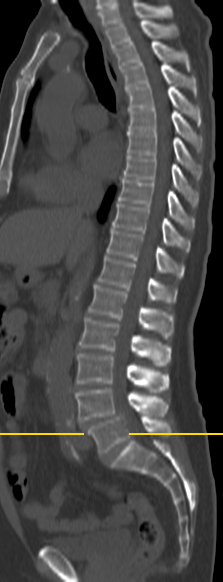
Sagittal CT along the spine; the yellow line, broken over the vertebra, marks the level of the next picture.
The slice is at L5.
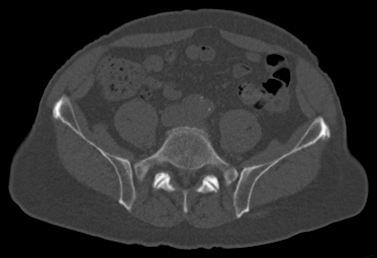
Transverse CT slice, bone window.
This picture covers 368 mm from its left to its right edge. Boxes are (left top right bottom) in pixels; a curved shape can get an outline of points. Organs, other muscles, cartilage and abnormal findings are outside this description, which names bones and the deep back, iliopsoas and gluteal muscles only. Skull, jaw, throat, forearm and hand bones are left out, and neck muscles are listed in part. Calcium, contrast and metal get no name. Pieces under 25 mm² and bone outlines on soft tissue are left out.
Anatomy:
- L5 vertebra: (142 126 227 168) and (157 179 173 190) and (197 180 215 191) and (183 192 187 212)
- Left ilium: outline 319,116 329,128 329,138 317,139 271,165 253,185 249,210 237,218 233,194 242,169 270,162 289,151
- Right ilium: outline 63,94 70,100 79,127 106,151 129,160 135,188 135,201 130,210 119,202 120,182 114,166 61,119 54,118 54,103
- Sacrum: (134 162 147 181) and (223 168 238 185)
- Left deep back muscles: (193 194 230 225)
- Right deep back muscles: (137 188 179 224)
- Left gluteus medius: (254 143 321 204)
- Right gluteus medius: (54 123 116 195)
- Left psoas: (220 111 258 150)
- Left iliacus: outline 303,122 307,122 306,130 292,147 262,161 248,162 250,157 274,140 286,139
- Right psoas: (116 102 156 144)
- Right iliacus: outline 77,111 81,112 89,125 102,126 125,149 125,153 109,150 89,136 80,125